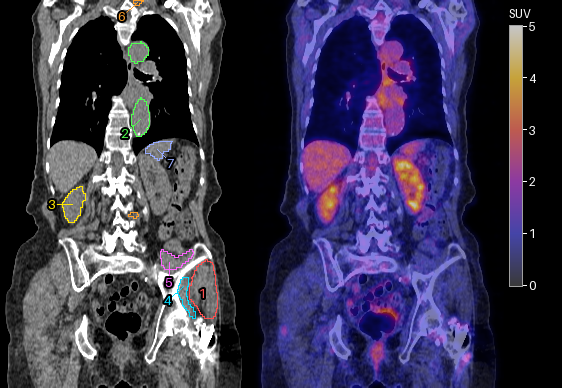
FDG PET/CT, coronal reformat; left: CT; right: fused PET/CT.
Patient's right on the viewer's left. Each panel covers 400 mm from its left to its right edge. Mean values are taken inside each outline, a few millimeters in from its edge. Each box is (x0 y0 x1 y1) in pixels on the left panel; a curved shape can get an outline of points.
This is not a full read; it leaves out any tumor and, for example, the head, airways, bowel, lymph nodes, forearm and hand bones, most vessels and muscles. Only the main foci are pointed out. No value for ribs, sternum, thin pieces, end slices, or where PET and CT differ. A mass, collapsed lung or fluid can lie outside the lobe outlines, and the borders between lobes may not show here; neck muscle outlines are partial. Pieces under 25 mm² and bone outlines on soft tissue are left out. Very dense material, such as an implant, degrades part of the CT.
The plane lies in the middle of the trunk.
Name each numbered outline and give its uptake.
1: left gluteus medius, SUVmean 0.6
2: aorta, SUVmean 2.0
3: right kidney, SUVmean 3.3
4: left gluteus minimus
5: left iliopsoas, SUVmean 1.0
6: left deep back muscles
7: spleen, SUVmean 2.1
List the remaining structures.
Left kidney: (139 154 171 215); SUVmean 3.3
Liver: (50 141 96 192); SUVmean 2.5
Left lower lobe: (133 90 197 155); SUVmean 0.6
Right lower lobe: (51 58 126 155); SUVmean 0.7
Left upper lobe: (131 15 187 98); SUVmean 0.6
Right upper lobe: (61 17 121 81); SUVmean 0.6
Pulmonary artery: (142 62 155 74); SUVmean 1.7
Right deep back muscles: (90 195 110 237) and (105 0 120 8); SUVmean 0.9
Right gluteus maximus: (24 266 66 387); SUVmean 0.7
Right gluteus medius: (50 247 70 295); SUVmean 0.8
Left ilium, acetabulum and ischium: outline 197,242 207,247 210,258 197,261 179,279 176,295 185,311 186,320 174,322 172,335 167,335 162,339 153,361 147,363 145,361 145,352 149,350 154,340 161,306 163,305 163,292 158,284 158,272 160,270 166,274 174,274 187,262 191,261 194,256 194,246; SUVmean 0.9
Right ilium: (58 238 87 291); SUVmean 1.1
Right hip bone: (75 315 96 359); SUVmean 0.8
Sacrum: (81 249 148 284); SUVmean 1.2
Left clavicle: (164 0 176 6)
Right clavicle: (73 0 82 5)
Left femur: (171 315 213 366); SUVmean 0.8
Left humerus: (194 0 212 20); SUVmean 0.6
Left scapula: outline 177,0 183,7 192,7 203,21 198,30 198,51 196,51 193,44 183,13 175,12 172,8 172,4; SUVmean 1.0
Right scapula: outline 76,4 80,6 80,14 64,26 60,46 55,52 50,65 51,47 60,33 59,22 74,12 and (43 0 55 5); SUVmean 1.0
Vertebrae (parts of 12 levels): (120 0 135 10) and (103 6 121 18) and outline 141,7 146,8 136,17 133,29 127,25 116,25 118,21 129,22 133,16 131,11 137,11 and (117 28 132 42) and (110 99 126 113) and (106 114 130 130) and (105 133 130 151) and (105 152 109 164) and (122 152 132 164) and (93 169 133 196) and (126 186 130 194) and (101 187 107 194) and (137 191 139 196) and (111 195 126 211) and (128 202 132 209) and (142 208 146 213) and (112 212 127 228) and (130 221 134 226) and outline 116,227 119,227 119,230 125,234 130,231 136,231 136,233 131,233 127,241 124,241 120,235 117,235 110,243 103,231 108,234 113,234 116,231 and outline 102,232 105,234 107,241 110,244 112,242 115,244 111,250 107,250 105,246 102,246 101,248 90,246 92,244 99,246 102,243 and (124 234 144 250); SUVmean 1.6
Right ribs: (69 28 77 40) and (62 49 66 59) and (58 64 62 72) and (57 81 59 87) and (55 97 59 108) and (51 116 54 126) and (46 139 49 149) and (100 154 103 160) and (46 163 48 173) and (51 186 53 192)
Left ribs: (143 11 152 14) and (166 19 176 29) and (183 43 187 53) and (187 58 190 66) and (187 71 190 80) and (188 88 191 95) and (189 103 193 113) and (193 124 195 130) and (200 150 203 158) and (200 178 203 185)
Increased uptake in or close to the left kidney lies at (144 163 155 168), (147 174 151 177) and (155 201 162 209); brightest of these: peak SUV 4.9 in this picture. On PET there is increased uptake at (73 202 77 205) and (76 187 79 192), in or next to the right kidney (highest among them: peak SUV 4.5 in this picture).